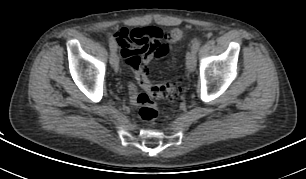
Axial CT, soft-tissue window.
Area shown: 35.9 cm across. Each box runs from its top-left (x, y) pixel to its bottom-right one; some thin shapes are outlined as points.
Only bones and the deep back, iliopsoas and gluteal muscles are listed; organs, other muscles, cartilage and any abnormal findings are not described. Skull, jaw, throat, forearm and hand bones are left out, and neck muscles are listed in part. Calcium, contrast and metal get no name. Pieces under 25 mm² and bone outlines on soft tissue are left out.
Pelvic level.
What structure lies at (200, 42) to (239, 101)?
Left ilium.
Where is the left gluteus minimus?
Outline (247, 47) (254, 53) (252, 77) (237, 94) (222, 99) (240, 74) (244, 49).
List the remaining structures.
Right ilium: (67, 40) to (104, 101)
Left gluteus maximus: (182, 111) to (264, 150)
Right gluteus maximus: (35, 104) to (120, 151)
Right gluteus medius: (30, 53) to (64, 106)
Sacrum: (119, 130) to (182, 155)
Right iliopsoas: (66, 31) to (106, 61)
Left iliopsoas: (200, 31) to (241, 57)
Right gluteus minimus: outline (54, 46) (60, 49) (65, 75) (83, 97) (68, 93) (51, 76) (49, 53)
Left gluteus medius: (222, 55) to (274, 111)